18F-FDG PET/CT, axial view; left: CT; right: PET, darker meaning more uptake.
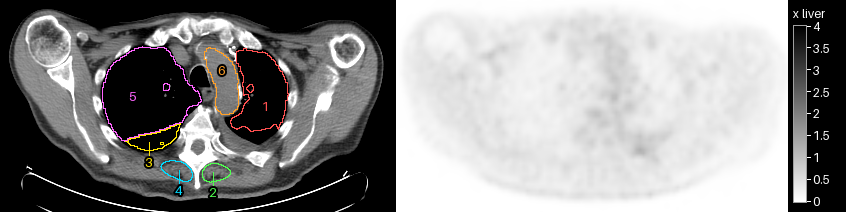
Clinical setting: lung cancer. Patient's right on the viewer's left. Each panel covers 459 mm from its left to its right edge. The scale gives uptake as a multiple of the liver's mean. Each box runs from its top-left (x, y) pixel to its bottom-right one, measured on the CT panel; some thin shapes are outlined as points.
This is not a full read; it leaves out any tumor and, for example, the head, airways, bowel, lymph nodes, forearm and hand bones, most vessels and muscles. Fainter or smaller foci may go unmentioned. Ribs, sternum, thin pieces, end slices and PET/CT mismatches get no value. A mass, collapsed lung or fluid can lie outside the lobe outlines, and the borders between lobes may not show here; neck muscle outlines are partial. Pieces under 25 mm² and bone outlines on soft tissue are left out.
The slice passes through the chest.
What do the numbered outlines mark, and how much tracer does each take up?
1: left upper lobe, mean uptake 0.3 times the liver's
2: left deep back muscles, mean uptake 0.4 times the liver's
3: right lower lobe
4: right deep back muscles, mean uptake 0.4 times the liver's
5: right upper lobe, mean uptake 0.3 times the liver's
6: aorta, mean uptake 0.7 times the liver's
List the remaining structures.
Left clavicle: (220, 25) to (234, 44)
Right clavicle: (170, 18) to (192, 42)
Left humerus: (329, 33) to (364, 68); mean uptake 0.3 times the liver's
Right humerus: (26, 16) to (70, 67); mean uptake 0.2 times the liver's
Left scapula: outline (329, 68) (334, 69) (338, 75) (329, 104) (326, 109) (317, 112) (314, 128) (292, 163) (281, 165) (281, 162) (292, 157) (311, 131) (318, 98) (331, 82) (327, 78) (331, 73)
Right scapula: outline (68, 56) (71, 57) (77, 118) (91, 136) (89, 139) (96, 149) (107, 156) (106, 161) (93, 154) (78, 126) (70, 92) (48, 72) (49, 67) (59, 65) and (78, 33) to (82, 37); mean uptake 0.5 times the liver's
Sternum: (189, 19) to (224, 34)
Vertebrae (parts of two levels): (185, 109) to (214, 136) and outline (195, 135) (207, 138) (210, 147) (226, 159) (207, 162) (198, 172) (198, 187) (195, 187) (192, 168) (179, 157) (187, 136); mean uptake 0.6 times the liver's
Right ribs: (146, 32) to (166, 46) and (116, 46) to (129, 57) and (96, 70) to (104, 83) and (93, 97) to (101, 114) and (101, 126) to (117, 147) and (180, 129) to (184, 139)
Left ribs: (241, 34) to (260, 49) and (279, 61) to (289, 74) and (288, 92) to (296, 107) and (279, 122) to (291, 138) and (212, 133) to (230, 153) and (247, 151) to (271, 166)